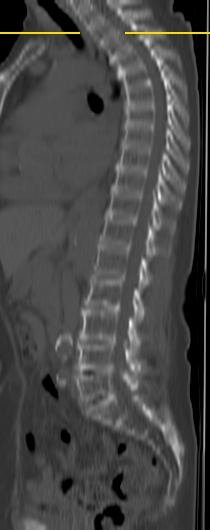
Sagittal CT along the spine; the yellow line, broken over the vertebra, marks the level of the next picture.
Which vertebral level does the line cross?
The slice is at T2.
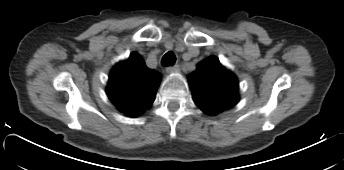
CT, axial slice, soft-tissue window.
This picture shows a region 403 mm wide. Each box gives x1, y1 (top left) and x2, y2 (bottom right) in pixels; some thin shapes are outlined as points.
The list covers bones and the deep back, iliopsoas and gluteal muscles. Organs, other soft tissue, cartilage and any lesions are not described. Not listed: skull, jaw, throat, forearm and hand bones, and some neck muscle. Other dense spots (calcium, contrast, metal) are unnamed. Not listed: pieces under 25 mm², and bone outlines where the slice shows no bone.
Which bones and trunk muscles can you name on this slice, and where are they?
T2 vertebra: x1=160 y1=74 x2=188 y2=95. Part of T3: outline 164,97 169,98 166,109 171,114 179,109 179,98 184,100 184,105 188,109 195,111 194,114 185,114 178,119 174,125 174,136 171,136 169,121 156,113. Left 1st rib at x1=219 y1=54 x2=233 y2=69. Left 2nd rib: x1=239 y1=81 x2=246 y2=91. Left 3rd rib: x1=231 y1=99 x2=245 y2=112. Right 1st rib: x1=113 y1=51 x2=128 y2=62. Right 2nd rib at x1=100 y1=73 x2=107 y2=83. Right 3rd rib at x1=100 y1=90 x2=107 y2=102. The right 4th rib is at x1=114 y1=114 x2=150 y2=123. The left clavicle is at x1=186 y1=31 x2=214 y2=45. Right clavicle at x1=132 y1=25 x2=160 y2=40. Left scapula at outline 284,74 289,76 290,85 277,94 276,108 270,114 273,126 264,129 265,122 259,113 237,121 248,112 263,106 269,99 274,83. Right scapula: outline 60,73 70,75 83,99 102,116 81,107 76,113 80,127 69,126 71,119 66,111 69,94 65,90 56,89 53,83. Left deep back muscles at x1=177 y1=116 x2=200 y2=135. Right deep back muscles: x1=144 y1=116 x2=168 y2=136.